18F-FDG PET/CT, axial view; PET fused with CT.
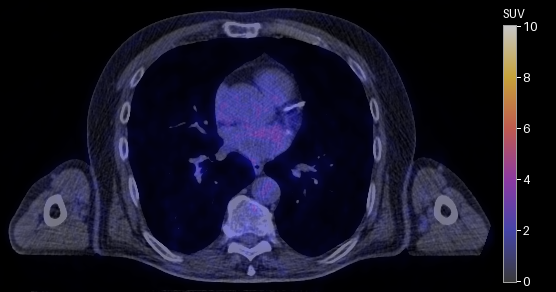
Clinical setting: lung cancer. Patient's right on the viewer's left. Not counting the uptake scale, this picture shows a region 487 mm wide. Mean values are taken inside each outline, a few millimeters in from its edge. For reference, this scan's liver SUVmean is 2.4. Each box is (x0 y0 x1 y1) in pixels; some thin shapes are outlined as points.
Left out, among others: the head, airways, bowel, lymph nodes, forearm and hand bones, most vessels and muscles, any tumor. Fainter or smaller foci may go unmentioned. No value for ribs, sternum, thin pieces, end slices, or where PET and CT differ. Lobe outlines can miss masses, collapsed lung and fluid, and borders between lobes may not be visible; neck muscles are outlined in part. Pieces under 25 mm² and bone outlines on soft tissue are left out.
Chest.
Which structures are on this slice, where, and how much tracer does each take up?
The lower lobe of the left lung is at (265 132 372 254), mean SUV 0.5, well below the liver. The lower lobe of the right lung is at (130 138 253 251), mean SUV 0.5, well below the liver. The middle lobe of the right lung is at (128 71 223 157), mean SUV 0.5, well below the liver. Upper lobe of the left lung, (253 38 372 151), mean SUV 0.3, well below the liver. Upper lobe of the right lung, (147 38 261 76), mean SUV 0.3, well below the liver. Left atrium, (227 123 287 159), mean SUV 2.1, similar to the liver. Right atrium (213 83 227 117): mean SUV 2.0, below the liver. Aorta, (230 83 263 120) and (251 175 280 204), mean SUV 1.9, below the liver. Right ventricular outflow tract where it becomes the main pulmonary artery, (256 68 293 102), mean SUV 1.5, below the liver. The left paraspinal muscles are at (258 255 298 270), mean SUV 0.9. Right paraspinal muscles (201 255 244 271): mean SUV 0.8. Left humerus, (434 195 456 224), mean SUV 0.4. Right humerus (44 194 66 226): mean SUV 0.4. Sternum at (225 22 258 37). The vertebrae (parts of two levels) are at (228 195 272 236) and (228 245 270 259) and (248 266 253 274), mean SUV 1.5. Right ribs: (131 69 143 87) and (121 103 129 122) and (119 138 127 159) and (130 178 138 205) and (224 227 229 238) and outline 144,232 155,238 171,254 178,255 183,261 171,261 162,256 147,241. Left ribs: (350 60 366 80) and (370 100 378 120) and (373 138 380 160) and (367 185 374 214) and (270 232 274 241) and (319 238 355 262).